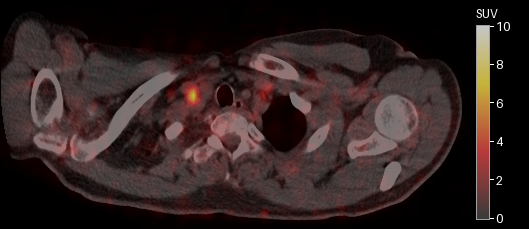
[18F]FDG PET/CT, axial view; PET fused with CT.
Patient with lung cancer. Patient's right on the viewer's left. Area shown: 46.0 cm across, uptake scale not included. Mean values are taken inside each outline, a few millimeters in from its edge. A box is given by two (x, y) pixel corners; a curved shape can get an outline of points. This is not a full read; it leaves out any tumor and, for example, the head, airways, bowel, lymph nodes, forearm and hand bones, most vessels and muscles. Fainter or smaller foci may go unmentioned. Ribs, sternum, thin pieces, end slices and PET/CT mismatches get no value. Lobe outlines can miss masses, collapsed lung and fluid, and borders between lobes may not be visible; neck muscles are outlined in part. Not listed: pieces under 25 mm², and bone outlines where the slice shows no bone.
The slice passes through the thoracic inlet.
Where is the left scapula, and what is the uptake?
At (347, 130)-(397, 157) and (381, 162)-(401, 189); SUVmean 0.7.
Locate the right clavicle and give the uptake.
Outline (165, 73) (173, 77) (138, 107) (109, 145) (88, 160) (72, 157) (70, 140) (73, 135) (89, 139) (100, 133) (138, 88); SUVmean 0.3.
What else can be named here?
Vertebrae (parts of two levels): (211, 112)-(247, 135) and (234, 131)-(262, 158) and (194, 136)-(222, 162); SUVmean 1.3
Left clavicle: (253, 55)-(301, 81); SUVmean 1.0
Left ribs: (292, 94)-(309, 114) and (249, 123)-(262, 139) and (306, 126)-(327, 149)
Right ribs: (204, 116)-(210, 122) and (166, 124)-(183, 138) and (186, 142)-(198, 156)
Left humerus: (374, 94)-(418, 142); SUVmean 0.4
Right deep back muscles: (192, 156)-(223, 181); SUVmean 0.7
Left deep back muscles: (237, 156)-(270, 187); SUVmean 0.6
Right humerus: (31, 67)-(62, 130); SUVmean 0.5
Left upper lobe: (263, 99)-(305, 150); SUVmean 0.4
Right scapula: (34, 127)-(67, 153); SUVmean 0.9
There is a focus of increased uptake in the lower neck or upper chest, right of the midline (peak SUV 7.6 in this picture), at (187, 87)-(198, 103).